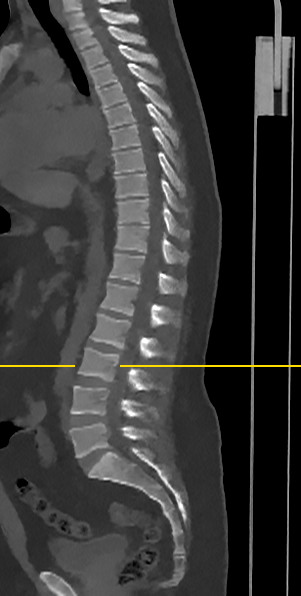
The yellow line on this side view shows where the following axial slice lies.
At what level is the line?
Level: L3.
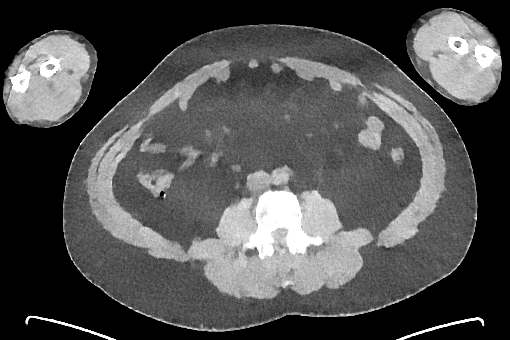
Transverse CT slice, soft-tissue window.
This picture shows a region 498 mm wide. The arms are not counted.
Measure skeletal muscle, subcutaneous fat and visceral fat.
Visceral fat: 329 cm²
Skeletal muscle: 192 cm², mean density 46 HU
Subcutaneous fat: 331 cm²